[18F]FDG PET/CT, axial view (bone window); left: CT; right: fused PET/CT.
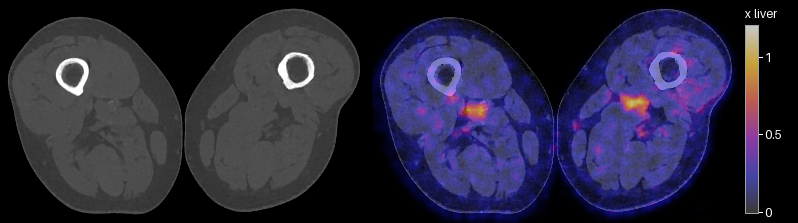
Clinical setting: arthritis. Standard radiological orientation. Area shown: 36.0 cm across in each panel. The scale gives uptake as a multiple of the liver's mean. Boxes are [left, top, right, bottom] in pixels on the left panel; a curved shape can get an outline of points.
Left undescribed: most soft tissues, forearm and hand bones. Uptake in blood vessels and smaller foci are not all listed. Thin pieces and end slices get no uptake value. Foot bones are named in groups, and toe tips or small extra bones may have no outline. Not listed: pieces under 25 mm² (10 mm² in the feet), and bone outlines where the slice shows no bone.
Thigh level.
The left femur is at [277, 50, 314, 89], mean uptake 0.2 times the liver's. Right femur [54, 56, 89, 95]: mean uptake 0.2 times the liver's.